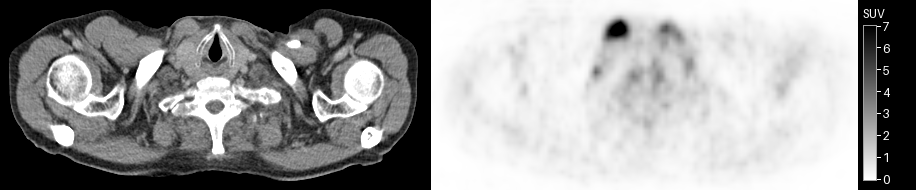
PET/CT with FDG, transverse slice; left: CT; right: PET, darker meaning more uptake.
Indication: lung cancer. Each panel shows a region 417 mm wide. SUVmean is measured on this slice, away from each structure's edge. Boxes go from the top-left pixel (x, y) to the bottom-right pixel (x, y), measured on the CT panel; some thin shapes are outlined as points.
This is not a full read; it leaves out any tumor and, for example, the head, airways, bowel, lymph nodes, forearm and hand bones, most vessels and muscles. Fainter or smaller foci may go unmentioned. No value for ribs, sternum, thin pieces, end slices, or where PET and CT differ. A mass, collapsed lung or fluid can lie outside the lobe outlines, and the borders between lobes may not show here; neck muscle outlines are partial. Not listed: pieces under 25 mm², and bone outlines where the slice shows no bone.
Level of the thoracic inlet.
| Structure | Location | Uptake |
|---|---|---|
| left thyroid lobe | (230, 53) to (244, 73) | - |
| right thyroid lobe | (187, 64) to (198, 73) | - |
| left deep back muscles | (224, 118) to (252, 148) | SUVmean about 0.6 |
| right deep back muscles | (178, 118) to (207, 146) | SUVmean about 0.7 |
| left clavicle | (270, 50) to (295, 83) | SUVmean about 0.4 |
| right clavicle | (137, 49) to (165, 86) | SUVmean about 0.2 |
| left humerus | (344, 61) to (382, 103) | SUVmean about 0.8 |
| right humerus | (47, 56) to (91, 106) | SUVmean about 0.3 |
| left scapula | (313, 92) to (370, 121) and (361, 127) to (381, 148) | SUVmean about 0.4 |
| right scapula | (69, 89) to (122, 119) and (51, 126) to (74, 146) | SUVmean about 0.4 |
| vertebrae (parts of two levels) | (197, 78) to (228, 89) and outline (197, 92) (205, 95) (231, 92) (236, 100) (248, 104) (222, 126) (222, 152) (212, 152) (211, 130) (202, 117) (196, 114) (174, 116) (171, 112) (177, 104) (193, 101) | SUVmean about 1.5 |
| right rib | (159, 91) to (189, 111) | - |
| left rib | (241, 88) to (280, 103) | - |
A focus of increased uptake lies in the lower neck, right of the midline, at (173, 18) to (199, 41); peak over SUV 7, where the scale ends. Focal uptake in the lower neck, left of the midline, at (228, 23) to (250, 40): peak SUV 4.6 in this picture. There is a focus of increased uptake in the lower neck, right of the midline, next to the right clavicle (peak SUV 4.1 in this picture), at (162, 67) to (169, 75). A focus of increased uptake lies in the lower neck, near the midline, next to the spine and the left thyroid lobe, at (224, 70) to (231, 80); peak SUV 3.4 in this picture. Focal uptake in the lower neck, left of the midline, at (256, 59) to (260, 68): peak SUV 3.0 in this picture. At the edge of a vertebra, degenerative change or muscle can take up FDG; infection, inflammation or a tumor can look the same.